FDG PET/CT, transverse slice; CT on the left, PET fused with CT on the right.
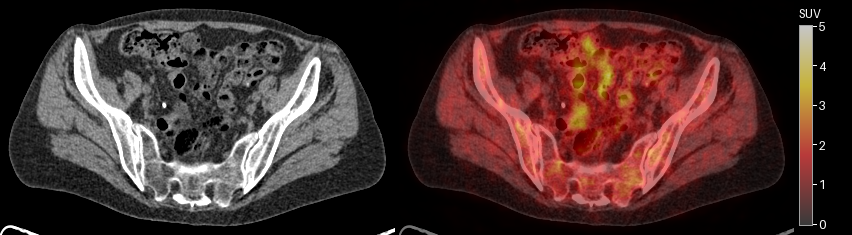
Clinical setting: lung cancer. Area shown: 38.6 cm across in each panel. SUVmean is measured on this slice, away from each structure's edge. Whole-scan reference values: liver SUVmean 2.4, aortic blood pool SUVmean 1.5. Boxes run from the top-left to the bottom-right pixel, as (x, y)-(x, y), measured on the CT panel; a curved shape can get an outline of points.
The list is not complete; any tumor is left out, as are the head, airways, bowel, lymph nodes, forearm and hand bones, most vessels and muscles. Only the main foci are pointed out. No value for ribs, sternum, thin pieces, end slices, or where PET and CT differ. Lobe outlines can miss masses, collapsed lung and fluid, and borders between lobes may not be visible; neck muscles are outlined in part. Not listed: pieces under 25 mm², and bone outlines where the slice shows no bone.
Pelvic level.
On this slice:
Left iliac artery: (251, 91)-(259, 101)
Right iliac artery: (142, 84)-(150, 92)
Left iliac vein: (246, 102)-(256, 115)
Right iliac vein: (142, 96)-(150, 107)
Right deep back muscles: (162, 199)-(181, 207)
Left gluteus maximus: outline (332, 142) (339, 144) (336, 163) (303, 173) (262, 197) (248, 200) (292, 156) (312, 145); SUVmean about 1.0
Right gluteus maximus: outline (57, 133) (74, 134) (97, 148) (133, 182) (148, 203) (138, 201) (90, 167) (55, 153) (49, 146) (49, 137); SUVmean about 1.0
Left gluteus medius: outline (340, 74) (347, 76) (353, 91) (353, 130) (344, 136) (317, 138) (278, 156) (278, 150) (292, 133) (335, 103); SUVmean about 1.1
Right gluteus medius: outline (51, 65) (68, 100) (110, 133) (114, 152) (109, 152) (74, 127) (49, 126) (41, 120) (38, 97) (43, 74); SUVmean about 1.2
Left gluteus minimus: outline (326, 64) (338, 67) (330, 101) (318, 115) (289, 129) (295, 117) (307, 110) (319, 95) (322, 70); SUVmean about 1.0
Right gluteus minimus: outline (66, 48) (70, 48) (74, 83) (104, 120) (98, 120) (83, 109) (66, 89) (60, 75) (60, 59); SUVmean about 1.0
Left iliopsoas: outline (311, 50) (314, 55) (298, 86) (287, 103) (272, 112) (258, 93) (258, 85) (268, 76) (281, 81); SUVmean about 1.4
Right iliopsoas: (89, 56)-(139, 107); SUVmean about 1.1
Left ilium: outline (313, 58) (320, 60) (314, 102) (286, 126) (265, 174) (244, 192) (249, 180) (247, 159) (258, 142) (256, 135) (295, 94); SUVmean about 1.8
Right ilium: outline (77, 37) (85, 47) (89, 72) (97, 91) (110, 106) (122, 110) (131, 121) (137, 139) (136, 168) (142, 188) (135, 185) (121, 165) (109, 121) (78, 89) (74, 72); SUVmean about 1.8
Sacrum: (133, 126)-(255, 206); SUVmean about 1.8